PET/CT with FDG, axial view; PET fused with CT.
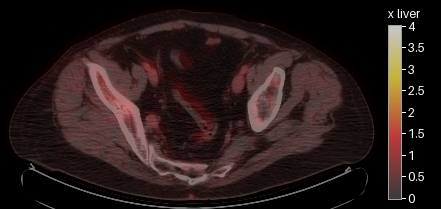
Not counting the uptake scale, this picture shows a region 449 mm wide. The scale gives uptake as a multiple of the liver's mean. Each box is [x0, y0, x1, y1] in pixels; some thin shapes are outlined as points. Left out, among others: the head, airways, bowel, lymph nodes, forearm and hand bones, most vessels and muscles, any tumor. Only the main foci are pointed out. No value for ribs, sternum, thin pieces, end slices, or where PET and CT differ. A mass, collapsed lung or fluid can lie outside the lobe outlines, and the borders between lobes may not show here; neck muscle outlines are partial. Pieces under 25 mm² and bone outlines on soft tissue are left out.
Pelvic level.
Left external iliac artery: [240, 66, 247, 73]. Right external iliac artery: [143, 63, 149, 70]. The left external iliac vein is at [232, 74, 243, 92]. The right external iliac vein is at [147, 69, 157, 84]. Left gluteus maximus outline 320,126 321,138 314,147 279,158 237,180 229,178 230,173 267,147: mean uptake 0.3 times the liver's. Right gluteus maximus outline 67,128 90,133 109,142 129,158 147,167 156,176 156,180 147,181 133,176 74,146 64,135: mean uptake 0.3 times the liver's. Left gluteus medius outline 314,70 325,73 336,86 336,100 327,110 322,124 268,139 273,129 303,109 308,98 309,76: mean uptake 0.3 times the liver's. Right gluteus medius [56, 72, 123, 141]: mean uptake 0.3 times the liver's. Left gluteus minimus [274, 67, 304, 121]: mean uptake 0.3 times the liver's. Right gluteus minimus, outline 77,64 82,67 92,88 112,113 113,120 88,100 76,82 73,68, mean uptake 0.4 times the liver's. The left iliopsoas is at [245, 52, 291, 91], mean uptake 0.3 times the liver's. The right iliopsoas is at [92, 55, 145, 99], mean uptake 0.4 times the liver's. Left ilium, [248, 67, 284, 131], mean uptake 0.4 times the liver's. Right ilium, outline 86,62 101,67 112,86 137,108 148,146 146,160 141,160 132,149 116,116 97,94, mean uptake 0.6 times the liver's. Sacrum, outline 150,145 165,160 206,165 207,176 226,165 231,164 231,167 223,176 214,175 190,184 177,177 172,169 166,174 155,170 149,161, mean uptake 0.3 times the liver's.